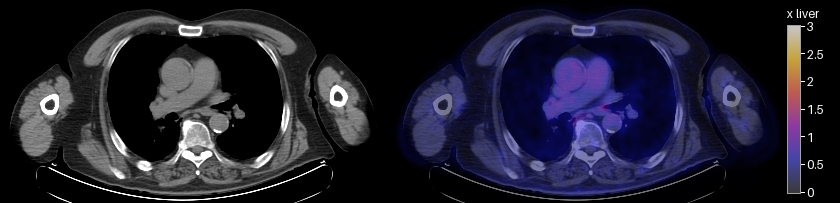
FDG PET/CT, axial view; CT on the left, PET fused with CT on the right.
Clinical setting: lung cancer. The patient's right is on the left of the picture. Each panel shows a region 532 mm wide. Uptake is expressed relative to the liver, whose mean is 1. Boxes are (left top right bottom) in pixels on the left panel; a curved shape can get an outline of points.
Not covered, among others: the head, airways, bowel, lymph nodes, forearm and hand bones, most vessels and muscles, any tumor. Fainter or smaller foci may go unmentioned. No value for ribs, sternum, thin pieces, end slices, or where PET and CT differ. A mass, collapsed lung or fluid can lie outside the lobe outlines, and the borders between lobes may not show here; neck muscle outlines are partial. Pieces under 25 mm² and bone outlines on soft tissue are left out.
Thoracic level.
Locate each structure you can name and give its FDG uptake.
Anatomy and uptake:
- Lower lobe of the left lung: (217 108 281 159); about 0.3 x liver
- Lower lobe of the right lung: (122 119 179 160); about 0.4 x liver
- Upper lobe of the left lung: (190 36 282 111); about 0.2 x liver
- Upper lobe of the right lung: (107 35 184 137); about 0.2 x liver
- Aorta: (161 58 190 89) and (209 113 228 132); about 0.8 x liver
- Pulmonary artery: outline 201,58 209,58 215,64 216,75 211,89 183,108 157,115 156,108 159,105 191,84 194,64 and (236 110 244 117); about 0.7 x liver
- Left paraspinal muscles: (202 160 231 178); about 0.3 x liver
- Right paraspinal muscles: (159 161 193 178); about 0.3 x liver
- Left humerus: (330 85 347 106); about 0.2 x liver
- Right humerus: (40 94 58 114); about 0.2 x liver
- Right scapula: (113 169 123 178)
- Sternum: (178 25 202 35)
- Vertebra: (183 122 210 147) and (183 151 211 165); about 0.6 x liver
- Right ribs: (109 39 127 65) and (111 131 126 155) and (173 144 183 160) and (138 161 152 170)
- Left ribs: (258 41 277 65) and (281 105 288 132) and (251 152 272 167)